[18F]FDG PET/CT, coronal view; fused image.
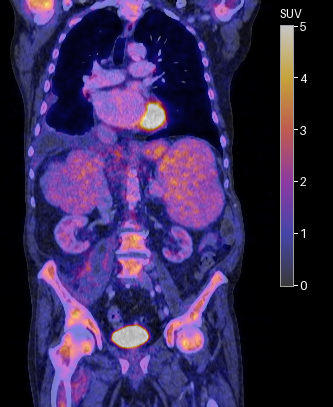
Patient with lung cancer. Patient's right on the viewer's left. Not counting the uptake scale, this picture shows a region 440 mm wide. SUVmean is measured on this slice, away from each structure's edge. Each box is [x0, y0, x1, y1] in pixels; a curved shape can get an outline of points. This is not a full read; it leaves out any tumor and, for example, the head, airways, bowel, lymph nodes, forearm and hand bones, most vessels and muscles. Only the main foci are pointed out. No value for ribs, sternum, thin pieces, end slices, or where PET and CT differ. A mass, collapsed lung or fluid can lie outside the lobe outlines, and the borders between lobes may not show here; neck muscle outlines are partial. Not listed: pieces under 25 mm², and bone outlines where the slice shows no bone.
The plane lies in the middle of the trunk.
Left adrenal: [144, 188, 153, 200]. Bladder [112, 326, 147, 346]: peak above the display maximum of SUV 5. Left kidney [162, 225, 191, 262]: mean SUV 1.7, similar to the liver. Right kidney, [54, 214, 90, 254], mean SUV 1.8, similar to the liver. Liver: [39, 148, 103, 213]. The lower lobe of the left lung is at [148, 94, 220, 151]. Lower lobe of the right lung at [46, 101, 92, 134]. Middle lobe of the right lung: [52, 84, 89, 110]. Upper lobe of the left lung, [135, 11, 206, 102], mean SUV 0.4, well below the liver. The upper lobe of the right lung is at [52, 9, 120, 89], mean SUV 0.4, well below the liver. The spleen is at [157, 139, 223, 226]. Stomach with its contents: [138, 141, 167, 158]. Heart muscle, [147, 105, 164, 127], peak above the display maximum of SUV 5. The left atrium is at [96, 88, 145, 127], mean SUV 1.9, similar to the liver. The aorta is at [126, 169, 139, 209] and [127, 43, 145, 55], mean SUV 1.8, similar to the liver. Left iliac artery: [155, 283, 160, 292] and [164, 308, 167, 314]. Left iliac vein [138, 270, 151, 288] and [158, 309, 164, 320]: mean SUV 1.1, below the liver. Right iliac vein: [107, 281, 111, 290]. The IVC is at [93, 167, 112, 222] and [96, 126, 116, 143], mean SUV 1.5, below the liver. Portal or splenic vein, [149, 180, 162, 196], mean SUV 1.7, similar to the liver. Pulmonary artery [86, 69, 123, 89] and [129, 62, 149, 78]: mean SUV 1.6, below the liver. The left gluteus medius is at [221, 313, 224, 316]. Right gluteus medius, [37, 283, 49, 342], mean SUV 0.8. Left gluteus minimus [206, 291, 221, 323]: mean SUV 0.6. Right gluteus minimus [48, 289, 62, 338]: mean SUV 0.6. Left iliopsoas muscle outline 159,264 172,279 180,300 184,300 190,294 198,293 207,279 209,279 205,288 198,294 198,297 179,316 173,316 166,303 158,278 and [197, 339, 209, 368]: mean SUV 0.8. The right iliopsoas muscle is at [59, 236, 113, 305], mean SUV 1.2. Left iliac bone and acetabulum outline 215,272 221,272 226,280 218,284 210,294 205,307 200,313 200,323 184,327 178,335 175,333 172,346 168,346 163,340 166,324 187,312 199,297 199,294 206,288: mean SUV 2.5. Left pubis at [140, 354, 149, 372]. The right iliac bone and acetabulum are at outline 48,261 52,261 54,264 55,273 66,292 83,306 94,319 99,332 101,348 98,348 96,341 93,342 93,339 86,333 82,331 67,331 65,329 65,308 59,294 44,278 38,277 38,272, mean SUV 2.3. Right pubis: [119, 358, 128, 372]. The left clavicle is at [176, 0, 184, 7]. Right clavicle at [78, 0, 84, 1]. Left femur, [176, 326, 203, 352] and [207, 399, 217, 406], mean SUV 2.5. The right femur is at [49, 328, 93, 406], mean SUV 2.0. Left humerus, [215, 0, 242, 22], mean SUV 1.8. Right humerus, [26, 0, 53, 14], mean SUV 3.2. Right scapula [34, 9, 53, 23] and [62, 0, 71, 10]: mean SUV 1.6. Vertebrae (parts of five levels), [121, 0, 142, 14] and [126, 17, 136, 20] and [126, 223, 132, 226] and [116, 231, 149, 256] and [119, 257, 148, 277], mean SUV 2.7. Right ribs: [90, 0, 115, 8] and [69, 19, 80, 27] and [59, 34, 64, 42] and [52, 49, 57, 59] and [48, 64, 53, 72] and [45, 81, 48, 91] and [40, 103, 45, 113] and [34, 124, 38, 136] and [28, 146, 33, 155] and [30, 169, 33, 177] and [30, 197, 34, 205]. Left ribs: [143, 2, 148, 7] and [165, 11, 178, 20] and [187, 28, 194, 35] and [199, 43, 203, 50] and [202, 58, 207, 67] and [204, 73, 209, 82] and [208, 90, 212, 98] and [212, 113, 216, 123] and [220, 137, 224, 145] and [224, 158, 226, 166] and [224, 180, 226, 187].